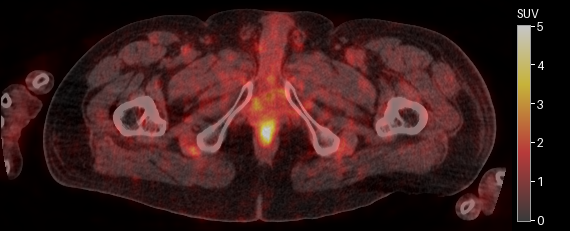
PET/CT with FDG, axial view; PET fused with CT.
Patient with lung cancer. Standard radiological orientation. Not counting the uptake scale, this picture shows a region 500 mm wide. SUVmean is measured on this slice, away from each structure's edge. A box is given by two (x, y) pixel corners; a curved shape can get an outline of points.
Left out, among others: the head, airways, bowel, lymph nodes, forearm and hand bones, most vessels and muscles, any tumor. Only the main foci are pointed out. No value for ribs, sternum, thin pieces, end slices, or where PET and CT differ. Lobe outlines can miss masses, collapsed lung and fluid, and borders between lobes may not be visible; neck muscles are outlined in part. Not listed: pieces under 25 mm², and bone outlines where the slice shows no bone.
Pelvic level.
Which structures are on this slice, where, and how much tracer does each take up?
[{"structure": "left gluteus maximus", "location": "(294, 142)-(439, 191)", "uptake": "mean SUV 0.5"}, {"structure": "right gluteus maximus", "location": "(95, 141)-(233, 186)", "uptake": "mean SUV 0.6"}, {"structure": "right iliopsoas muscle", "location": "(149, 82)-(157, 95)"}, {"structure": "left ischiopubic ramus and ischium", "location": "outline (285, 81) (294, 86) (298, 99) (312, 119) (337, 135) (337, 150) (324, 156) (315, 150) (312, 132) (285, 96)", "uptake": "mean SUV 0.8"}, {"structure": "right ischiopubic ramus and ischium", "location": "outline (247, 81) (252, 83) (251, 96) (229, 121) (217, 150) (201, 150) (196, 137) (230, 110)", "uptake": "mean SUV 0.6"}, {"structure": "left femur", "location": "(376, 97)-(427, 136)", "uptake": "mean SUV 0.5"}, {"structure": "right femur", "location": "(113, 96)-(165, 136)", "uptake": "mean SUV 0.7"}]
Further areas of uptake in the abdomen or pelvis: (262, 125)-(270, 140); peak above the display maximum of SUV 5.